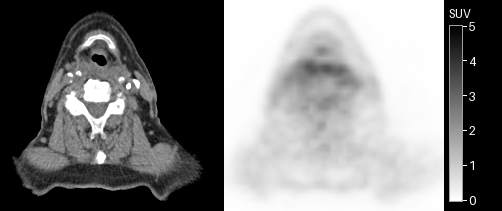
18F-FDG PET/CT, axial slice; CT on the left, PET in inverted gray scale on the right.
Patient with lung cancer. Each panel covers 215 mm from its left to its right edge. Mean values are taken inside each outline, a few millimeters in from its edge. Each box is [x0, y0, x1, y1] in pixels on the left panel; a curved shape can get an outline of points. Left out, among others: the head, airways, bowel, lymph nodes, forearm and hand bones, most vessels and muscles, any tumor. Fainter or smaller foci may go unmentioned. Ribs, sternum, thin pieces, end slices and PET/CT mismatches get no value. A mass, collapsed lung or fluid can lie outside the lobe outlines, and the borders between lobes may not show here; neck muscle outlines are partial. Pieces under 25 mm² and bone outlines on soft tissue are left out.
The slice passes through the middle of the neck.
Structures:
- Cervical vertebrae (parts of three levels): [85, 79, 107, 102] and outline 72,92 93,118 100,118 110,104 123,99 123,111 104,119 101,129 104,137 100,132 95,132 92,137 92,124 87,116 83,112 72,114 65,106 67,95 and [98, 152, 104, 162]; SUVmean 1.6
A focus of increased uptake lies in the middle of the neck, near the midline, in front of the spine, at [83, 65, 92, 71]; peak SUV 3.3 in this picture. A focus of increased uptake lies in the middle of the neck, near the midline, in front of the spine, at [99, 66, 106, 71]; peak SUV 3.3 in this picture.